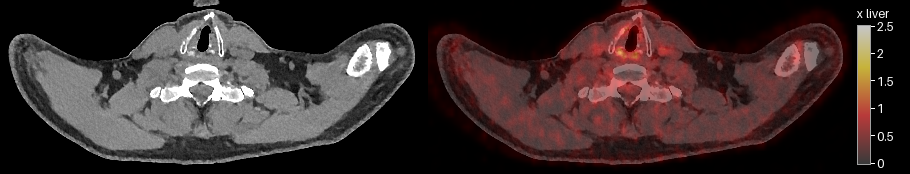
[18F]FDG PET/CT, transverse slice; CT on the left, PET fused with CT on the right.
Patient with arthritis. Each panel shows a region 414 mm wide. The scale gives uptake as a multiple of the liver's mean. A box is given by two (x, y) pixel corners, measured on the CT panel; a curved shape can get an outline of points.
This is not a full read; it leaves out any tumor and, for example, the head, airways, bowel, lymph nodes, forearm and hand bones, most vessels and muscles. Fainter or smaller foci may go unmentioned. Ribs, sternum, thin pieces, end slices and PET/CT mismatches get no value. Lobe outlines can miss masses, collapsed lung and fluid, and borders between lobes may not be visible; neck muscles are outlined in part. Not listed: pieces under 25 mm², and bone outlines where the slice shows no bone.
Level of the lower cervical spine.
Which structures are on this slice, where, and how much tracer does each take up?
Outlined structures:
Left paraspinal muscles (part): (210, 104)-(238, 132); about 0.3 x liver
Right paraspinal muscles (part): (162, 102)-(195, 131); about 0.4 x liver
Left clavicle: (343, 44)-(372, 76); about 0.4 x liver
Left scapula: (376, 40)-(397, 76); about 0.1 x liver
Vertebra: outline (186, 77) (191, 80) (217, 78) (221, 86) (240, 90) (242, 99) (233, 102) (214, 99) (206, 104) (203, 112) (188, 97) (168, 102) (161, 99) (164, 89) (179, 87); about 0.4 x liver
Right rib: (150, 87)-(160, 97)
Left rib: (240, 86)-(253, 95)